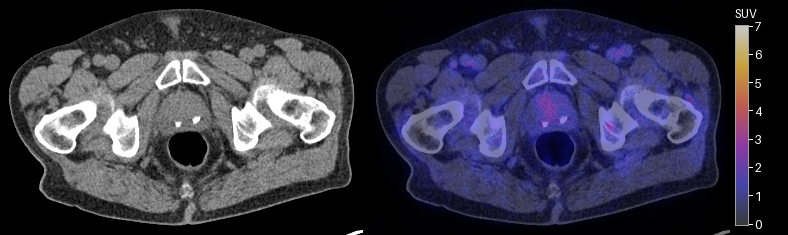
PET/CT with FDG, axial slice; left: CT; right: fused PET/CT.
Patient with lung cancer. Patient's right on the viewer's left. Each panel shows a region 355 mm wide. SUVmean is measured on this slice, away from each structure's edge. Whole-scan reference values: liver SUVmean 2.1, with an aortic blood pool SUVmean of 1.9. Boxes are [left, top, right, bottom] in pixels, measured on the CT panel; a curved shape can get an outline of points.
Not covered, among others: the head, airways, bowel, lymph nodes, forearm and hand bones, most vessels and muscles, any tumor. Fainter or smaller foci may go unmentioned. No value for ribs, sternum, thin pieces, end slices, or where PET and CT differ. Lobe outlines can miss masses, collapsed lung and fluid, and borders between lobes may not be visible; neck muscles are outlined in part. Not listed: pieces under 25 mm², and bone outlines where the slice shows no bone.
The slice passes through the pelvis.
On this slice:
Left femoral artery: [254, 44, 265, 56]
Right femoral artery: [94, 55, 104, 65]
Left femoral vein: [240, 47, 253, 60]
Right femoral vein: [105, 55, 117, 68]
Left gluteus maximus: [203, 143, 334, 208]; SUVmean 0.7
Right gluteus maximus: [60, 160, 170, 211]; SUVmean 0.7
Left iliopsoas: [263, 57, 301, 88]; SUVmean 0.8
Right iliopsoas: [65, 69, 94, 96]; SUVmean 0.8
Left acetabulum and ischium: [232, 106, 270, 151]; SUVmean 1.3
Left pubic body: [183, 58, 208, 85]; SUVmean 1.4
Right ischium: [106, 114, 137, 157]; SUVmean 1.2
Right pubic bone: [155, 60, 179, 89]; SUVmean 1.5
Coccyx or lowest sacrum: [183, 183, 190, 196]
Left femur: [253, 85, 335, 142]; SUVmean 0.7
Right femur: [35, 101, 95, 153]; SUVmean 0.6